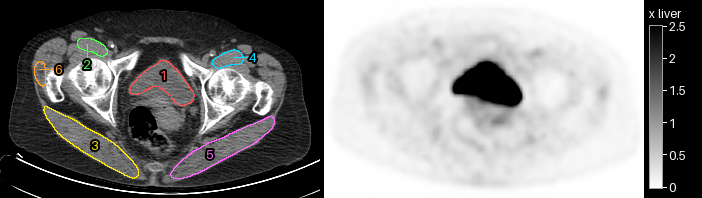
[18F]FDG PET/CT, transverse slice; CT on the left, PET in inverted gray scale on the right.
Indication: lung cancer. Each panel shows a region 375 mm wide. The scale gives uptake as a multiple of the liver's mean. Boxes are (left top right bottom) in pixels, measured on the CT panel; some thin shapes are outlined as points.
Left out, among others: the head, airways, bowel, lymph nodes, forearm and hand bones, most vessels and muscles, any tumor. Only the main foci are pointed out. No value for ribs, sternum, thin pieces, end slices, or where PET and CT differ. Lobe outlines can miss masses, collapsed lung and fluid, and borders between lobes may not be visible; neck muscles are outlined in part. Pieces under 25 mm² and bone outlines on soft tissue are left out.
The slice passes through the pelvis.
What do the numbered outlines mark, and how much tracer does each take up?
1: urinary bladder, peak over 2.5 x liver, where the scale ends
2: right iliopsoas, mean uptake 0.3 times the liver's
3: right gluteus maximus, mean uptake 0.3 times the liver's
4: left iliopsoas, mean uptake 0.4 times the liver's
5: left gluteus maximus, mean uptake 0.3 times the liver's
6: right gluteus medius
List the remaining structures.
Left femoral artery: (209 50 215 56)
Right femoral artery: (108 42 113 47)
Left external iliac or femoral vein: (201 54 209 61)
Right external iliac or femoral vein: (113 47 117 52)
Left hip bone around the acetabulum: outline 185,58 212,70 211,78 204,85 206,93 232,108 203,133 200,130 205,120 205,105 201,83 186,72; mean uptake 0.4 times the liver's
Right hip bone around the acetabulum: outline 133,53 137,54 133,66 122,71 117,78 111,104 114,121 112,124 88,104 83,96 98,92 109,84 111,72 106,64 108,60 117,60; mean uptake 0.5 times the liver's
Left femur: (209 68 271 114); mean uptake 0.1 times the liver's
Right femur: (68 58 111 95) and (47 72 63 101); mean uptake 0.2 times the liver's